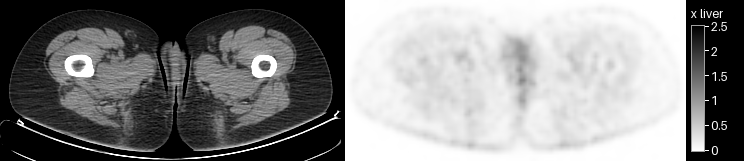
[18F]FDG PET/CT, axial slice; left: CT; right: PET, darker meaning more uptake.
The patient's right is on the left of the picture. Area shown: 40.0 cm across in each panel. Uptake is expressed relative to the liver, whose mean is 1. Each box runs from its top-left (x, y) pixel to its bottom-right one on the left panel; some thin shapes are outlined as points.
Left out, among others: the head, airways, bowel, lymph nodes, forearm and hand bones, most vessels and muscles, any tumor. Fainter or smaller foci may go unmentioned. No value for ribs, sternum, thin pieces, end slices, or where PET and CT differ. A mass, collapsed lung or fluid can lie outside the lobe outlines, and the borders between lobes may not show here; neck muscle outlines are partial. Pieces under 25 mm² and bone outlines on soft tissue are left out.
Upper thighs.
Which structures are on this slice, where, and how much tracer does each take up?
On this slice:
Left gluteus maximus: (240, 83) to (286, 124); mean uptake 0.3 times the liver's
Right gluteus maximus: (62, 89) to (112, 125); mean uptake 0.3 times the liver's
Left femur: (251, 54) to (276, 77); mean uptake 0.3 times the liver's
Right femur: (64, 54) to (94, 77); mean uptake 0.4 times the liver's